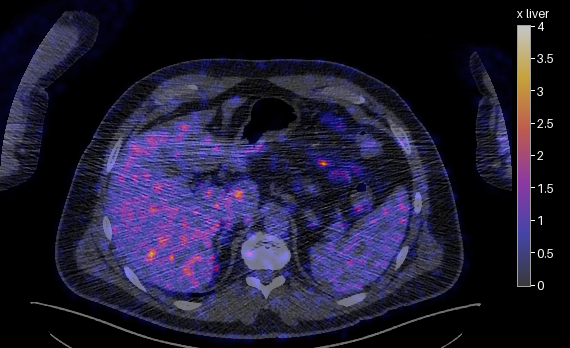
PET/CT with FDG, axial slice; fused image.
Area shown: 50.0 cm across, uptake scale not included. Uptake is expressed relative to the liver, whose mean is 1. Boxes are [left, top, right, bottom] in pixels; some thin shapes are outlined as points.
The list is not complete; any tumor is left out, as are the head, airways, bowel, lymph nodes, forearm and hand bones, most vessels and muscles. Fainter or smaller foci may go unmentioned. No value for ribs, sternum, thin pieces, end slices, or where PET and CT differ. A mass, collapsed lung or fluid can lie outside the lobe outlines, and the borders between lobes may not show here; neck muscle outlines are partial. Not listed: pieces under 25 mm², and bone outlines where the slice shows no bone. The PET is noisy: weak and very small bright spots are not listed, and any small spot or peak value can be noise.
Abdomen.
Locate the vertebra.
At [241, 235, 290, 270] and [248, 278, 283, 297].
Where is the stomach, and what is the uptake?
At [238, 94, 309, 152] and [313, 197, 327, 211]; mean uptake 0.1 times the liver's.
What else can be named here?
Liver: [109, 96, 260, 290]; mean uptake on this slice 1.0 times the whole liver's mean
Left deep back muscles: [271, 287, 325, 320]; mean uptake 0.2 times the liver's
Left ribs: [394, 130, 410, 153] and [415, 192, 420, 211] and [397, 246, 407, 266] and [338, 294, 364, 305]
Right deep back muscles: [206, 289, 260, 319]; mean uptake 0.1 times the liver's
Portal and splenic vein: [196, 182, 221, 198]
Gallbladder: [167, 153, 183, 170]
Spleen: [308, 188, 407, 293]; mean uptake 0.7 times the liver's
Right lower lobe: [187, 291, 212, 296]
Inferior vena cava: [222, 208, 244, 224]; mean uptake 0.9 times the liver's
Right adrenal gland: [218, 226, 229, 250]
Aorta: [264, 212, 289, 235]; mean uptake 0.6 times the liver's
Right ribs: [107, 138, 120, 171] and [103, 217, 110, 239] and [124, 267, 145, 290] and [174, 301, 199, 310]